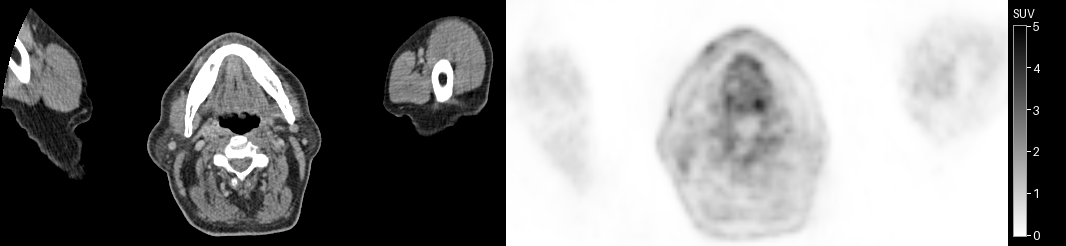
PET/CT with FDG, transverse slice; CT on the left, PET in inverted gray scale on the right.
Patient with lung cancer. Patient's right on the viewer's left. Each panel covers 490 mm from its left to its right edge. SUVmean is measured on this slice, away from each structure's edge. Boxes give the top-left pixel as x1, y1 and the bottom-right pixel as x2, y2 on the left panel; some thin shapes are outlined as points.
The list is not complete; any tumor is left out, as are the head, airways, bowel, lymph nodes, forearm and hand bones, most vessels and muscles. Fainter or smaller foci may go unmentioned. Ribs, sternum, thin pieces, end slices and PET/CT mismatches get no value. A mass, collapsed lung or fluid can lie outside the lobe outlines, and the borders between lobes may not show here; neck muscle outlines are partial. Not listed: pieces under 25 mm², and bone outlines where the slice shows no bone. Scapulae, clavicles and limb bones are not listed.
Level of the upper cervical spine.
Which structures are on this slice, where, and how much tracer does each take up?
On this slice:
- Cervical vertebrae (parts of two levels): x1=231 y1=136 x2=245 y2=145 and outline 248,143 257,147 254,150 257,155 267,156 267,163 254,166 240,179 231,169 235,172 245,172 254,162 254,156 228,157 224,150 228,146 232,150 242,150 and x1=214 y1=155 x2=227 y2=165 and x1=218 y1=161 x2=228 y2=168
A focus of increased uptake lies at the level of the upper neck, left of the midline, in front of the spine, at x1=246 y1=98 x2=258 y2=110; SUV up to 4.2 here. Focal uptake at the level of the upper neck, over 4 cm in front of the spine, near the midline, at x1=247 y1=64 x2=251 y2=69: SUV up to 3.3 here.